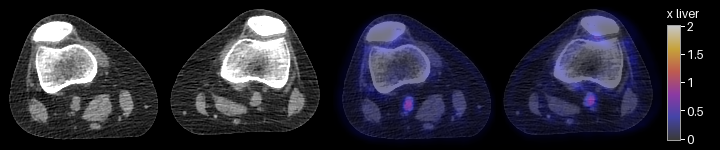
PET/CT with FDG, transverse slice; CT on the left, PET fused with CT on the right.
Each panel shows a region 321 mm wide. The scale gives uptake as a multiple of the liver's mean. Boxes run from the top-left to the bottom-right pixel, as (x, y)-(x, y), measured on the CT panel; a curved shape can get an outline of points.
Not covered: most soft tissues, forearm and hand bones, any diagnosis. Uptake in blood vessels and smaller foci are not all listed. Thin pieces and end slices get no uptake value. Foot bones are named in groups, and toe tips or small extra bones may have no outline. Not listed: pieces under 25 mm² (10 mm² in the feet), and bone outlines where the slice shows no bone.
Level of the knees.
The left femur is at (221, 38)-(289, 88), mean uptake 0.1 times the liver's. The right femur is at (35, 44)-(97, 93), mean uptake 0.1 times the liver's. Left patella, (248, 15)-(285, 35), mean uptake 0.2 times the liver's. The right patella is at (34, 21)-(71, 41), mean uptake 0.1 times the liver's.